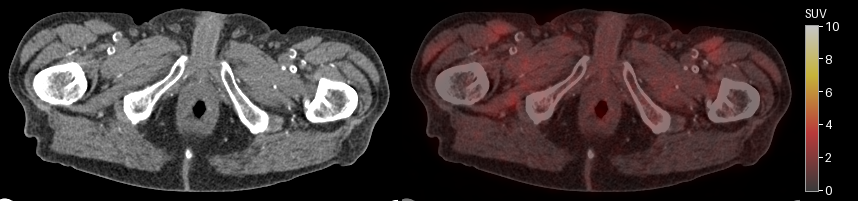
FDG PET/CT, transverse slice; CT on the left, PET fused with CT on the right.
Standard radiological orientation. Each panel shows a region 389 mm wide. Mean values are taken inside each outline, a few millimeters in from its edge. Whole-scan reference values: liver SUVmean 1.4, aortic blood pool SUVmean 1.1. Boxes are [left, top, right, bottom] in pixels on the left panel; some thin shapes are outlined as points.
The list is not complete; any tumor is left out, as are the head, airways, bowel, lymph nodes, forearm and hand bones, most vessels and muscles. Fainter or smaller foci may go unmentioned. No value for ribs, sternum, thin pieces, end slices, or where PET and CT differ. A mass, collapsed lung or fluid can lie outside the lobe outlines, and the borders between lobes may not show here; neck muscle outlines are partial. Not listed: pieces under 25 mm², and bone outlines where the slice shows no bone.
Pelvis.
Structures:
Left gluteus maximus: [213, 131, 343, 173]; SUVmean about 0.7
Right gluteus maximus: [48, 112, 164, 168]; SUVmean about 0.8
Right iliopsoas: [81, 57, 93, 67]
Left inferior pubic (ischiopubic) ramus and ischium: outline 221,62 229,66 241,93 267,115 263,131 253,133 239,118 235,103 222,81; SUVmean about 1.1
Right inferior pubic (ischiopubic) ramus and ischium: outline 182,55 186,61 177,81 158,97 146,118 133,124 124,110 125,95 161,82; SUVmean about 1.1
Coccyx or lowest sacrum: [187, 151, 190, 158]
Left femur: [306, 78, 357, 121]; SUVmean about 0.7
Right femur: [33, 62, 86, 104]; SUVmean about 0.6